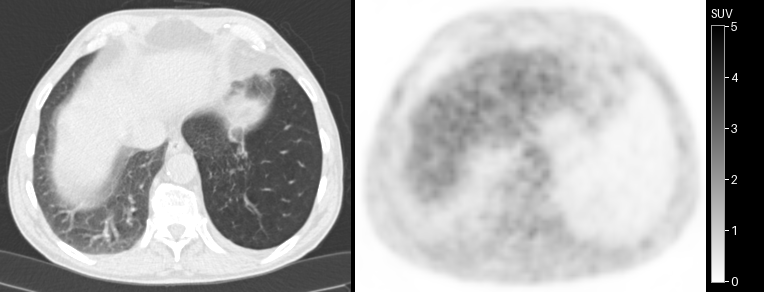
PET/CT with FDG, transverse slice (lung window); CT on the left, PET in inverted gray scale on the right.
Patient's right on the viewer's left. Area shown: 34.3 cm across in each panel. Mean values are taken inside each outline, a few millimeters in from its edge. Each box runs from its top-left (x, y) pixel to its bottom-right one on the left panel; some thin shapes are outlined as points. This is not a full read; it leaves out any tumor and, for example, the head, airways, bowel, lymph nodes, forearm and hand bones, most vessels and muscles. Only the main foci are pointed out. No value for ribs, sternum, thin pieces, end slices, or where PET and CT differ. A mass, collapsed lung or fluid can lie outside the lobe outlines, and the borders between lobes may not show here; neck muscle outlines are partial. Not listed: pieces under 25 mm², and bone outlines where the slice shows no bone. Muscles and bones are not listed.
Lower chest and upper abdomen.
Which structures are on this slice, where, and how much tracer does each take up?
Anatomy and uptake:
- Liver: (62, 49) to (210, 183); SUVmean 1.9
- Left lower lobe: (182, 69) to (321, 249); SUVmean 0.3, well below the liver
- Right lower lobe: outline (80, 56) (92, 60) (79, 76) (67, 102) (59, 106) (55, 120) (52, 174) (63, 195) (73, 200) (90, 198) (107, 182) (120, 153) (127, 149) (155, 149) (167, 141) (163, 165) (150, 183) (143, 234) (129, 249) (110, 254) (88, 254) (59, 239) (48, 225) (33, 188) (33, 155) (40, 110) (57, 81); SUVmean 0.7, well below the liver
- Right middle lobe: (82, 52) to (95, 58)
- Aorta: (167, 153) to (196, 182); SUVmean 1.4, below the liver
- Inferior vena cava: (133, 118) to (166, 148); SUVmean 1.6, below the liver